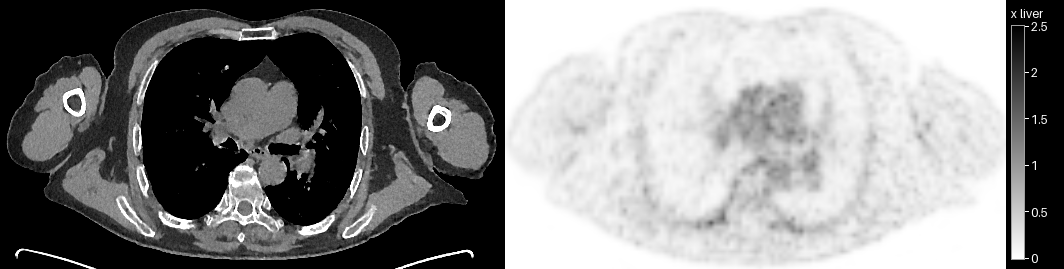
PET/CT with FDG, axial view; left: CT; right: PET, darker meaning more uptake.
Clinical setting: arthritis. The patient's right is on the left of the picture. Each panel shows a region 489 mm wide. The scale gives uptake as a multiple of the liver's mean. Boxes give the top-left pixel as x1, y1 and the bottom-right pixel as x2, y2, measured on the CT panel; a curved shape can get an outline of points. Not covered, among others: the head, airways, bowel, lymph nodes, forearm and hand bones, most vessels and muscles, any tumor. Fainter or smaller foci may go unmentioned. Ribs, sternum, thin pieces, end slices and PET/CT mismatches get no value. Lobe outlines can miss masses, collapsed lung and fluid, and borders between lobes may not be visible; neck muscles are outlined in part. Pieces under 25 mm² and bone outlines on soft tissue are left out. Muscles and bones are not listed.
Thoracic level.
Lower lobe of the left lung, x1=265 y1=163 x2=352 y2=225, about 0.3 x liver. The lower lobe of the right lung is at x1=144 y1=145 x2=247 y2=219, about 0.2 x liver. The upper lobe of the left lung is at x1=268 y1=33 x2=361 y2=173, about 0.2 x liver. The upper lobe of the right lung is at x1=141 y1=37 x2=267 y2=155, about 0.2 x liver. The aorta is at x1=233 y1=77 x2=266 y2=110 and x1=259 y1=157 x2=286 y2=185, about 0.9 x liver. The pulmonary artery is at x1=227 y1=80 x2=297 y2=140, about 0.9 x liver.